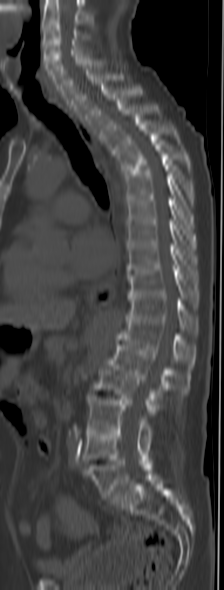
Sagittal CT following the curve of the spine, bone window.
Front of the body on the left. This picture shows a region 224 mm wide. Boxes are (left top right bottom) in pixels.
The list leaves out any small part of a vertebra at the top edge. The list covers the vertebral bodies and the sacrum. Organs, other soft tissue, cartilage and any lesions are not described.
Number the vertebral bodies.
The vertebral bodies shown are:
- C2: (42 0 59 24) (only partly shown)
- C3: (43 25 60 44)
- C4: (43 40 60 59)
- C5: (45 58 61 71)
- C6: (54 70 69 86)
- C7: (63 85 81 104)
- T1: (75 100 96 119)
- T2: (90 115 110 134)
- T3: (104 129 127 149)
- T4: (116 144 140 164)
- T5: (123 160 147 174)
- T6: (127 175 153 199)
- T7: (129 200 155 219)
- T8: (129 220 157 244)
- T9: (129 250 159 269)
- T10: (130 270 164 294)
- T11: (131 295 165 319)
- T12: (122 325 162 349)
- L1: (114 345 151 376)
- L2: (97 370 135 401)
- L3: (88 400 123 429)
- L4: (84 430 117 459)
- L5: (95 465 117 494)
- Sacrum and coccyx: (113 475 194 579)